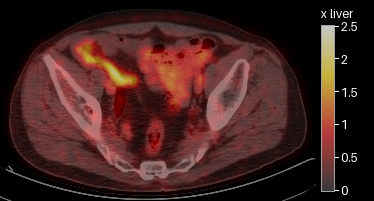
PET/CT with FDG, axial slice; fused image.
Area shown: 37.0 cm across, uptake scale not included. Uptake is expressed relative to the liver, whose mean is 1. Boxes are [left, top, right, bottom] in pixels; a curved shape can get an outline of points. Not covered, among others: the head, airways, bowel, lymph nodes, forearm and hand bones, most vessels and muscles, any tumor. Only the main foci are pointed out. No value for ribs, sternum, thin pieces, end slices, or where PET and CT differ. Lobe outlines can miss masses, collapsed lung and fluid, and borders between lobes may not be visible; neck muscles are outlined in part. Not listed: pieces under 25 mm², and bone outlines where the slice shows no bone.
Pelvic level.
Outlined structures:
- Left external iliac artery: [196, 73, 201, 80]
- Right external iliac artery: [106, 80, 110, 85]
- Left external iliac vein: [194, 80, 201, 93]
- Right external iliac vein: [106, 85, 114, 95]
- Left gluteus maximus: outline 274,125 280,131 279,139 274,144 242,156 203,176 190,175 192,169 232,140; mean uptake 0.3 times the liver's
- Right gluteus maximus: outline 30,130 80,146 105,161 118,175 114,178 108,177 43,155 33,145 29,137; mean uptake 0.3 times the liver's
- Left gluteus medius: [229, 65, 283, 135]; mean uptake 0.3 times the liver's
- Right gluteus medius: outline 28,76 34,77 44,107 77,137 44,133 27,122 23,107 23,87; mean uptake 0.3 times the liver's
- Left gluteus minimus: outline 259,62 267,66 260,96 249,111 234,118 234,113 250,89 253,68; mean uptake 0.3 times the liver's
- Right gluteus minimus: outline 39,66 44,68 51,88 75,125 57,116 47,104 37,82 36,72; mean uptake 0.4 times the liver's
- Left iliopsoas: outline 241,46 249,48 248,55 237,59 212,89 206,89 202,82 204,71; mean uptake 0.4 times the liver's
- Right iliopsoas: [58, 58, 105, 96]; mean uptake 0.4 times the liver's
- Left ilium: [207, 59, 248, 132] and [198, 148, 205, 158]; mean uptake 0.3 times the liver's
- Right ilium: outline 45,54 99,105 99,133 108,155 99,150 96,141 62,103 43,60; mean uptake 0.5 times the liver's
- Sacrum: outline 110,152 114,152 136,170 142,163 149,161 163,162 171,169 191,155 198,159 184,171 172,171 164,177 154,174 146,179 134,170 123,171 118,168 112,161; mean uptake 0.2 times the liver's